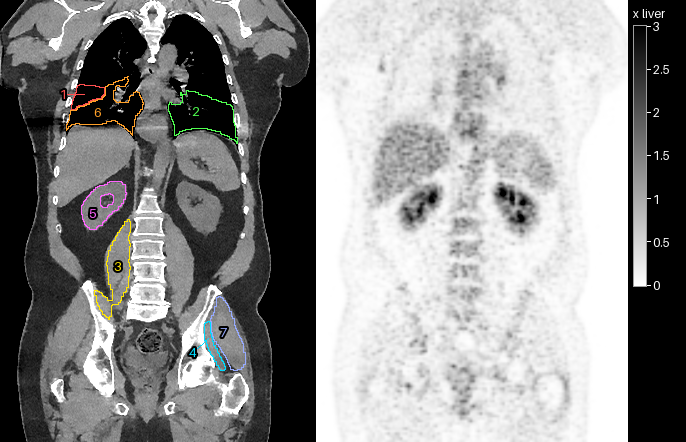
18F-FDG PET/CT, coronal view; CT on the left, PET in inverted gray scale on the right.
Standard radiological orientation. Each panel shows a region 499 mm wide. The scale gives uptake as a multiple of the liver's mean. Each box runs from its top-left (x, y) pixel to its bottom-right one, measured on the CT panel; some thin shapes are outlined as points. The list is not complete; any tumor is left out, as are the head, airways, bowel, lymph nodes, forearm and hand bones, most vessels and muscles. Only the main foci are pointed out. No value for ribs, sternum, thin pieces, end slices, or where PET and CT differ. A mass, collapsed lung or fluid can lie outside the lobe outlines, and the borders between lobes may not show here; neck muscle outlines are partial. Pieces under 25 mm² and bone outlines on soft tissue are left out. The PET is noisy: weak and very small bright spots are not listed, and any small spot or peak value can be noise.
The plane lies in the middle of the trunk.
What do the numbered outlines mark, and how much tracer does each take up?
1: right middle lobe, mean uptake 0.2 times the liver's
2: left lower lobe, mean uptake 0.2 times the liver's
3: right psoas, mean uptake 0.2 times the liver's
4: left gluteus minimus, mean uptake 0.2 times the liver's
5: right kidney, mean uptake 1.6 times the liver's
6: right lower lobe, mean uptake 0.3 times the liver's
7: left gluteus medius, mean uptake 0.2 times the liver's
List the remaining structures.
Right adrenal gland: (124, 162) to (128, 166)
Left kidney: (175, 180) to (221, 231); mean uptake 1.8 times the liver's
Liver: (57, 126) to (132, 205); mean uptake on this slice 1.1 times the whole liver's mean
Left upper lobe: (161, 14) to (231, 104); mean uptake 0.2 times the liver's
Right upper lobe: (77, 16) to (145, 86); mean uptake 0.3 times the liver's
Spleen: (175, 130) to (239, 190); mean uptake 0.8 times the liver's
Aorta: (152, 140) to (170, 184) and (158, 44) to (177, 84); mean uptake 0.9 times the liver's
Pulmonary artery: (172, 66) to (187, 78)
Left deep back muscles: (160, 0) to (167, 1)
Right deep back muscles: (129, 0) to (143, 6)
Right gluteus maximus: (56, 425) to (69, 441) and (46, 345) to (53, 362) and (49, 408) to (52, 415); mean uptake 0.2 times the liver's
Right gluteus medius: (49, 290) to (87, 375); mean uptake 0.2 times the liver's
Right gluteus minimus: outline (91, 327) (93, 328) (91, 345) (81, 366) (76, 369) (77, 355) (82, 350) (86, 333); mean uptake 0.3 times the liver's
Left psoas: (163, 217) to (191, 314); mean uptake 0.2 times the liver's
Left iliopsoas: (179, 296) to (204, 329); mean uptake 0.2 times the liver's
Left ilium and acetabulum: outline (210, 285) (216, 286) (221, 291) (214, 298) (203, 323) (204, 346) (212, 357) (214, 364) (213, 366) (207, 365) (195, 368) (192, 375) (199, 382) (197, 385) (180, 387) (178, 368) (180, 357) (182, 356) (182, 335) (203, 309) (208, 295) (208, 286); mean uptake 0.5 times the liver's
Left inferior pubic (ischiopubic) ramus: (164, 401) to (174, 414); mean uptake 0.3 times the liver's
Right ilium, acetabulum and ischium: (81, 280) to (113, 395); mean uptake 0.4 times the liver's
Right inferior pubic (ischiopubic) ramus and ischium: (115, 402) to (127, 414); mean uptake 0.2 times the liver's
Sacrum: (126, 302) to (167, 321); mean uptake 0.6 times the liver's
Left femur: (190, 361) to (248, 415); mean uptake 0.1 times the liver's
Right femur: (51, 380) to (64, 401); mean uptake 0.1 times the liver's
Left scapula: outline (225, 0) (239, 0) (237, 8) (240, 18) (242, 19) (242, 23) (251, 29) (251, 33) (245, 36) (241, 34) (238, 12) (230, 4) (222, 1); mean uptake 0.3 times the liver's
Right scapula: outline (56, 0) (64, 0) (72, 9) (100, 5) (98, 8) (75, 11) (64, 22) (60, 43) (57, 49) (53, 49) (49, 45) (49, 39) (51, 36) (61, 34) (63, 21) (68, 15) (65, 6); mean uptake 0.3 times the liver's
Vertebrae (parts of 10 levels): (140, 0) to (165, 11) and (130, 9) to (165, 30) and (144, 31) to (160, 46) and (151, 47) to (158, 58) and (145, 187) to (151, 189) and (135, 195) to (160, 210) and (133, 216) to (164, 234) and (131, 240) to (164, 257) and (133, 261) to (165, 280) and (130, 282) to (167, 304); mean uptake 0.9 times the liver's
Right ribs: outline (124, 11) (130, 12) (132, 16) (118, 16) (117, 19) (108, 20) (106, 23) (103, 24) (108, 16) and (84, 40) to (92, 49) and (77, 60) to (82, 69) and (71, 80) to (76, 88) and (65, 97) to (71, 106) and (63, 114) to (67, 124) and (59, 137) to (64, 149) and (53, 166) to (58, 176) and (52, 196) to (56, 204) and (56, 225) to (60, 231)
Left ribs: (168, 10) to (176, 16) and (188, 12) to (203, 20) and (214, 35) to (220, 43) and (222, 55) to (227, 64) and (227, 75) to (231, 84) and (232, 92) to (236, 103) and (233, 114) to (239, 126) and (238, 144) to (243, 155) and (242, 172) to (245, 183) and (244, 206) to (248, 214) and (241, 232) to (243, 237)
Increased uptake in or close to the left kidney lies at (179, 187) to (191, 199), (194, 211) to (209, 222) and (202, 196) to (214, 205); highest among them: peak above 3 times the liver's mean, the top of the scale. On PET there is increased uptake at (90, 212) to (96, 221), (99, 192) to (107, 196) and (101, 190) to (120, 216), in or next to the right kidney (highest among them: peak above 3 times the liver's mean, the top of the scale).